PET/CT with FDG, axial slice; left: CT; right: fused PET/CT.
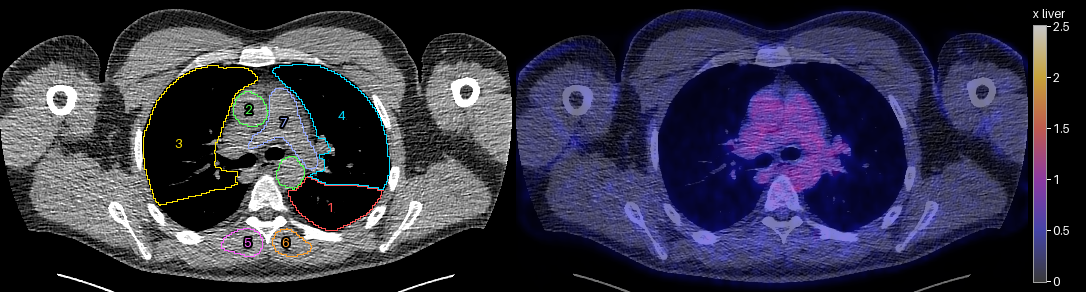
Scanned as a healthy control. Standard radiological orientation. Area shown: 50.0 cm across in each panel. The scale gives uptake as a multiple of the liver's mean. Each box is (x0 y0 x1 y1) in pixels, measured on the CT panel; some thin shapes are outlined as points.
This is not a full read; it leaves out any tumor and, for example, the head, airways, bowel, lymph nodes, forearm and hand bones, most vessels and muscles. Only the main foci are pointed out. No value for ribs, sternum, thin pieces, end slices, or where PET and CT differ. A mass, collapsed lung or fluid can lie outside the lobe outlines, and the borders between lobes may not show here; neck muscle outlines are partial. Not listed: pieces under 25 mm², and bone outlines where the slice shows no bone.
The slice passes through the chest.
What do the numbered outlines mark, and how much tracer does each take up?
1: lower lobe of the left lung, about 0.2 x liver
2: aorta, about 0.8 x liver
3: upper lobe of the right lung, about 0.2 x liver
4: upper lobe of the left lung, about 0.2 x liver
5: right paraspinal muscles, about 0.4 x liver
6: left paraspinal muscles, about 0.4 x liver
7: pulmonary artery, about 0.8 x liver
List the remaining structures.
Lower lobe of the right lung: (159 183 246 230); about 0.3 x liver
Left humerus: (451 77 479 106); about 0.2 x liver
Right humerus: (46 85 76 115); about 0.2 x liver
Left scapula: outline 412,201 421,204 419,213 386,249 381,250 380,246 391,238 402,223; about 0.4 x liver
Right scapula: outline 113,201 121,205 129,226 149,253 149,258 143,255 131,233 111,215 109,205; about 0.4 x liver
Sternum: (239 47 274 66)
Vertebra: (249 177 283 210) and (246 217 285 242); about 0.6 x liver
Right ribs: (135 131 142 167) and (149 205 163 222) and (177 232 202 244)
Left ribs: (374 95 390 127) and (389 168 397 188) and (366 206 385 228) and (296 223 337 241)